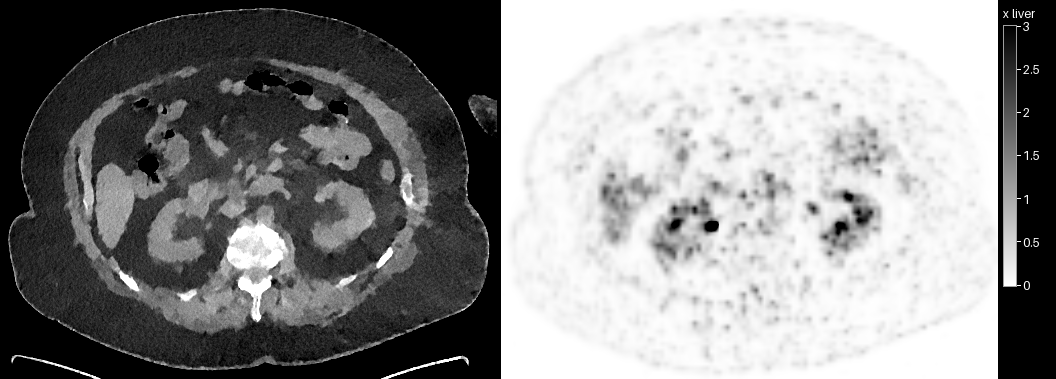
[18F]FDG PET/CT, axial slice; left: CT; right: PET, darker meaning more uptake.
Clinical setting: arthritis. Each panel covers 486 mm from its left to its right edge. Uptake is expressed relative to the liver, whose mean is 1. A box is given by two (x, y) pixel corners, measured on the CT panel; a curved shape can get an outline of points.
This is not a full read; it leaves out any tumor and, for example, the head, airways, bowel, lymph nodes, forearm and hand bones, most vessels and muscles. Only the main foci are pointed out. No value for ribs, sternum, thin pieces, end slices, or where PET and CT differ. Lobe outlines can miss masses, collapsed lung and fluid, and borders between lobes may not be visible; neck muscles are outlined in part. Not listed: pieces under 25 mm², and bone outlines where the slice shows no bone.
The slice passes through the abdomen.
Structures:
Left kidney: (313, 180)-(374, 248); mean uptake 1.6 times the liver's
Right kidney: (148, 198)-(208, 260); mean uptake 1.3 times the liver's
Liver: (95, 165)-(131, 247); mean uptake on this slice 1.1 times the whole liver's mean
Pancreas: (218, 180)-(240, 194)
Aorta: (257, 205)-(274, 223); mean uptake 0.6 times the liver's
Inferior vena cava: (223, 198)-(245, 217); mean uptake 0.4 times the liver's
Left deep back muscles: (263, 284)-(335, 323); mean uptake 0.2 times the liver's
Right deep back muscles: (166, 293)-(250, 329); mean uptake 0.2 times the liver's
Left psoas: (283, 258)-(290, 269)
Right psoas: (220, 256)-(228, 274)
Vertebrae (parts of two levels): (230, 226)-(279, 247) and (227, 254)-(279, 270) and outline (241, 280) (248, 281) (252, 286) (264, 280) (271, 283) (260, 295) (260, 319) (254, 319) (250, 313) (254, 301) (248, 291) (240, 290) (238, 284); mean uptake 0.6 times the liver's
Right ribs: (83, 192)-(93, 211) and (120, 272)-(139, 291) and (179, 290)-(196, 298)
Left ribs: (401, 176)-(413, 203) and (377, 249)-(392, 268) and (337, 275)-(355, 285)
Increased uptake in or close to the left kidney lies at (334, 221)-(347, 235), (342, 192)-(352, 201) and (353, 208)-(371, 224); highest among them: peak over 3 x liver, where the scale ends. On PET there is increased uptake at (167, 218)-(181, 231), (191, 207)-(195, 213) and (203, 220)-(217, 231), in or next to the right kidney (highest among them: peak over 3 x liver, where the scale ends).